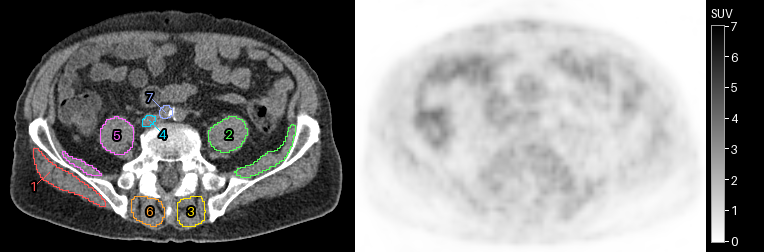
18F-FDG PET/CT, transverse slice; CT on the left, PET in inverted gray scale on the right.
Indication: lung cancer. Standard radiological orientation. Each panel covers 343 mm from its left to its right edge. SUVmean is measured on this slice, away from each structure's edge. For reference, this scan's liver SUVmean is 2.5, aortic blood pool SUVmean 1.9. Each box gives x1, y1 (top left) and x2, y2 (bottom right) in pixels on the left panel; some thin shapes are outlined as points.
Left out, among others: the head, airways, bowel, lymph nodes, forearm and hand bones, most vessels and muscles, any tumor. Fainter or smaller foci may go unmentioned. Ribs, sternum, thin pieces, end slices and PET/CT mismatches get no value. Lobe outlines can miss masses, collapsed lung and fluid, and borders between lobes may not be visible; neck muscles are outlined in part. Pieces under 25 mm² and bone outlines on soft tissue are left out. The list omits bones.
The slice passes through the pelvis.
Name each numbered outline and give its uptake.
1: right gluteus medius, SUVmean 0.8
2: left psoas and iliacus, SUVmean 1.1
3: left deep back muscles, SUVmean 1.1
4: right common iliac vein
5: right psoas and iliacus, SUVmean 1.0
6: right deep back muscles, SUVmean 1.1
7: right common iliac artery
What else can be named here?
Left common iliac artery: x1=173 y1=108 x2=185 y2=121
Left gluteus medius: outline 313,145 318,145 318,164 306,183 276,197 233,206 237,196 292,167; SUVmean 0.8